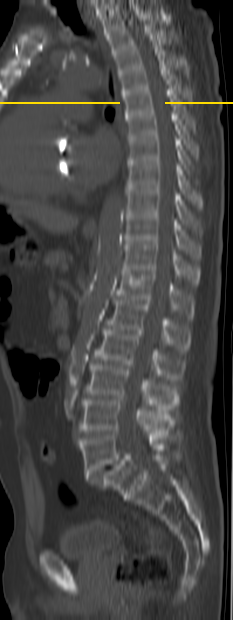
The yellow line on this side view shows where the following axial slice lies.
The slice is at T5.
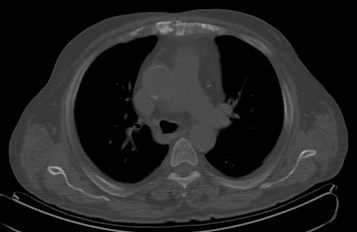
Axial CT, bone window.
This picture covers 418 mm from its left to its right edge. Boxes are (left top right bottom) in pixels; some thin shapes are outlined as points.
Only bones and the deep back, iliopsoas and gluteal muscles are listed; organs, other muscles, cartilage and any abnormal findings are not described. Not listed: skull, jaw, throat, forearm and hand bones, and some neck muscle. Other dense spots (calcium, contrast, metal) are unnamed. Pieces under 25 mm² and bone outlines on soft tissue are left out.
T5 vertebra: (171 139 197 166) and (167 171 199 187). The left 4th rib is at (246 38 268 53). Left 5th rib: (283 87 292 126). The left 6th rib is at (215 177 251 188) and (242 180 250 183). The right 4th rib is at outline 86,62 76,87 73,105 69,111 68,131 66,105 69,91 78,71. Right 5th rib at outline 88,175 96,175 107,183 121,188 127,194 120,196 108,192 99,187. Sternum at (156 21 187 36). The left scapula is at outline 307,149 314,150 314,154 300,159 289,175 268,186 261,186 263,183 272,183 285,177 295,166 300,153. Right scapula: outline 52,165 58,166 63,170 71,185 91,195 104,196 107,199 93,197 73,188 67,183 62,174 52,174 49,172 48,167. The left deep back muscles are at (189 179 217 199). The right deep back muscles are at (152 182 179 200).